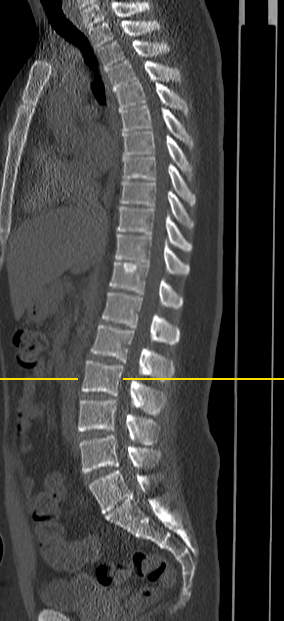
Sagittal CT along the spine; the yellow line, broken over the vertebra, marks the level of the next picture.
The line runs through the body of L3.
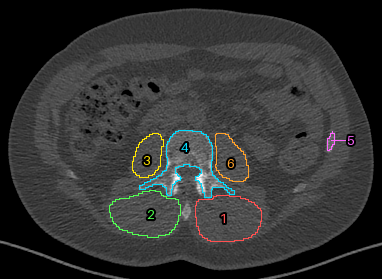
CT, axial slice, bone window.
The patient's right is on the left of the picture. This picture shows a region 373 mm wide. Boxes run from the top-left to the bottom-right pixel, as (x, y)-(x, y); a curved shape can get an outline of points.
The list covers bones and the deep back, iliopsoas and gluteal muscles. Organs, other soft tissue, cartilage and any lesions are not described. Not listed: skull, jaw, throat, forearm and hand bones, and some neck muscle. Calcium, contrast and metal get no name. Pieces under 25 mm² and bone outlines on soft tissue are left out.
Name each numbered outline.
1: left paraspinal muscles
2: right paraspinal muscles
3: right psoas muscle
4: L3
5: left rib 11
6: left psoas muscle
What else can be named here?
Part of L2: (182, 204)-(189, 218) and (196, 184)-(200, 194)
Left rib 12: (295, 184)-(305, 190)
Right rib 12: (69, 170)-(74, 177)